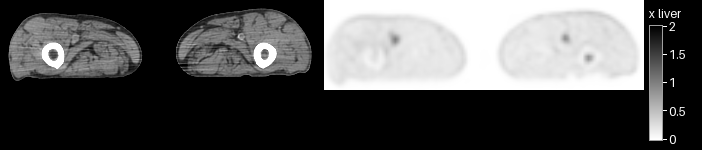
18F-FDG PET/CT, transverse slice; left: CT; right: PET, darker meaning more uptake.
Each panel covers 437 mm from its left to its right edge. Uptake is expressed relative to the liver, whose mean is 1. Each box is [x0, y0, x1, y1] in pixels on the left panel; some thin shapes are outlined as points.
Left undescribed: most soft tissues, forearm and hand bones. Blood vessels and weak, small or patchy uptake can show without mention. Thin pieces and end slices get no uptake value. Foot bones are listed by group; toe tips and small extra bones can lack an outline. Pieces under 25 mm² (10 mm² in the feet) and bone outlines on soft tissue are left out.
Thighs.
Left femur [253, 42, 276, 68]: mean uptake 0.3 times the liver's. The right femur is at [41, 42, 63, 68], mean uptake 0.2 times the liver's.